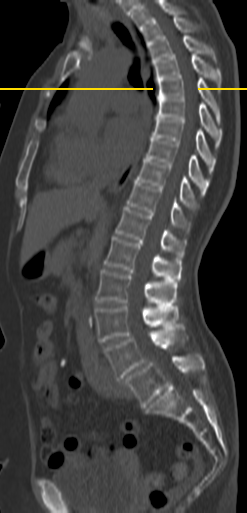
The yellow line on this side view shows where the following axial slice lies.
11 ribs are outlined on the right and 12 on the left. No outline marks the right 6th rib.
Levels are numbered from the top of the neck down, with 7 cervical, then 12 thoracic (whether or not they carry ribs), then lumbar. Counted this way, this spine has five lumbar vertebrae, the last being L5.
Level: T6.
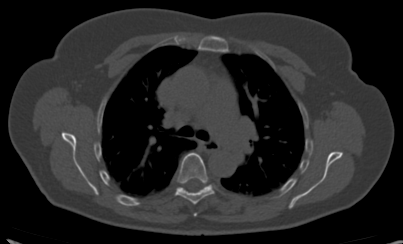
CT, axial slice, bone window.
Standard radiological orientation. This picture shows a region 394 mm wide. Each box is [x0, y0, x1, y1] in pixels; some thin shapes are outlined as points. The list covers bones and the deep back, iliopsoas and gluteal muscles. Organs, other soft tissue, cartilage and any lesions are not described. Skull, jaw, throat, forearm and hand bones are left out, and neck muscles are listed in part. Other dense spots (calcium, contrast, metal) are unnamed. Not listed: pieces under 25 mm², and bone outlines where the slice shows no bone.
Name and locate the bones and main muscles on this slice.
On this slice:
T6 vertebra: [178, 153, 207, 183] and [174, 187, 213, 203]
Left 2nd rib: [256, 50, 275, 69]
Left 3rd rib: [298, 102, 307, 127]
Left 4th rib: [305, 139, 312, 155]
Left 5th rib: [299, 159, 307, 174]
Left 6th rib: [278, 179, 295, 197]
Right 3rd rib: [97, 99, 106, 132]
Right 4th rib: [94, 142, 101, 161]
Right 5th rib: [117, 195, 140, 204] and [101, 170, 109, 186]
Sternum: [198, 36, 227, 52]
Left scapula: outline 334,151 339,151 342,154 330,164 323,180 290,207 291,201 296,196 305,192 323,176 327,157
Right scapula: outline 63,132 70,133 75,137 75,159 88,180 96,188 97,193 76,166 72,147 63,139
Left deep back muscles: [199, 198, 235, 214]
Right deep back muscles: [158, 198, 189, 214]